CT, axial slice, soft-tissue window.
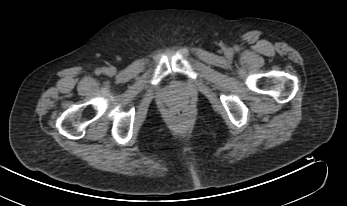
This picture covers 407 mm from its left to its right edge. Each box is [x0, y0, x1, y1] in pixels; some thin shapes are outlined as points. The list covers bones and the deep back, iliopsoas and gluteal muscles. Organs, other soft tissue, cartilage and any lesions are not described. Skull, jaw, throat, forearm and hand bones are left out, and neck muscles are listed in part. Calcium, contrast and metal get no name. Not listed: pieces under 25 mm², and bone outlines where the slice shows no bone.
Pelvic level.
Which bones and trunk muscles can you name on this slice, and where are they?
Anatomy:
- Left ischium: [221, 95, 247, 127]
- Left pubis: [171, 51, 196, 78]
- Right ischium: [112, 108, 134, 144]
- Right pubis: [151, 55, 169, 84]
- Left femur: [246, 71, 297, 102]
- Right femur: [56, 96, 107, 138]
- Left gluteus maximus: [222, 107, 300, 161]
- Right gluteus maximus: [65, 143, 165, 176]
- Left iliopsoas muscle: [240, 50, 262, 68]
- Right iliopsoas muscle: [78, 76, 98, 94]